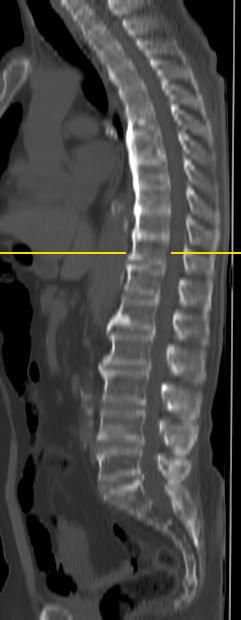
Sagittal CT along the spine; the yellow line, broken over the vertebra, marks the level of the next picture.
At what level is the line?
The slice is at T11.
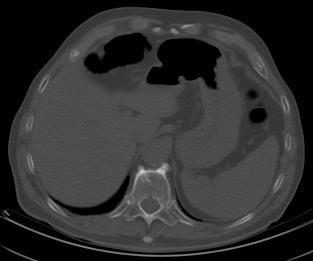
CT, axial slice, bone window.
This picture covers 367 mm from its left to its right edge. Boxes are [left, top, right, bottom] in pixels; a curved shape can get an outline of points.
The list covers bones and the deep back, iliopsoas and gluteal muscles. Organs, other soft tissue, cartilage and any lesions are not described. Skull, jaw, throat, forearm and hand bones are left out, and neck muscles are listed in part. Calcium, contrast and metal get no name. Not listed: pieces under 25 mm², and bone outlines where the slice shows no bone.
Part of T10: [143, 237, 151, 241]. The T11 vertebra is at [123, 169, 175, 225]. Left 6th rib: [255, 58, 267, 79]. Left 7th rib: [281, 97, 289, 114]. Left 8th rib at [285, 135, 290, 151]. Left 9th rib: [273, 175, 282, 193]. Left 10th rib at [228, 214, 252, 227]. The left 11th rib is at [171, 200, 193, 224]. The right 7th rib is at [39, 76, 48, 93]. Right 8th rib at [26, 116, 32, 131]. Right 9th rib: [27, 155, 33, 173]. The right 10th rib is at [48, 200, 66, 217]. Right 11th rib: [108, 196, 129, 217]. The left deep back muscles are at [153, 223, 201, 239]. Right deep back muscles: [94, 220, 144, 236].